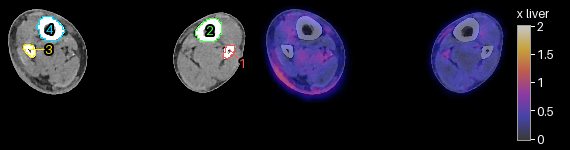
FDG PET/CT, transverse slice; CT on the left, PET fused with CT on the right.
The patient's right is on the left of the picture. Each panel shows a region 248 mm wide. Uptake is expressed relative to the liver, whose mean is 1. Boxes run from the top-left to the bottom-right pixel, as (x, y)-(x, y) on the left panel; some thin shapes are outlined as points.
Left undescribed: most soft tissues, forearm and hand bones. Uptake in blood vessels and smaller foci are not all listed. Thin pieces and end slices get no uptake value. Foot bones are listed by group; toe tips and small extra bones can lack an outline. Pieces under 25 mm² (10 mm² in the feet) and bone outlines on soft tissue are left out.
The slice passes through the lower legs.
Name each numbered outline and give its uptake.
1: left fibula
2: left tibia, about 0.1 x liver
3: right fibula
4: right tibia, about 0.1 x liver